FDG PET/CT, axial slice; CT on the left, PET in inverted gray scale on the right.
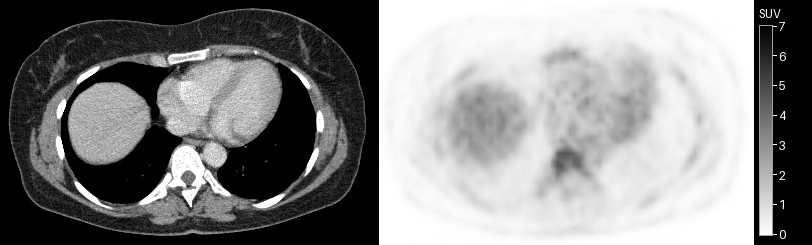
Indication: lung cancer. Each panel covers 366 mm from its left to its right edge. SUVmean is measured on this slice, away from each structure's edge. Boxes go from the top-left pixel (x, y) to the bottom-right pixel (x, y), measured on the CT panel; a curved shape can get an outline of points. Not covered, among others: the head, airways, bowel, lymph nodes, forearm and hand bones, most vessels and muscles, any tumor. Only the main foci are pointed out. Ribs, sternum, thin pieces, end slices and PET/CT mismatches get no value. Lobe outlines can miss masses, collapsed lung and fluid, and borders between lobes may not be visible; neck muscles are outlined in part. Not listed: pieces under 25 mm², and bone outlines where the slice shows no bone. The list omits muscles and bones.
Chest.
| Structure | Location | Uptake |
|---|---|---|
| lower lobe of the left lung | (218, 121) to (314, 197) | mean SUV 0.6 |
| lower lobe of the right lung | outline (78, 87) (84, 88) (70, 100) (64, 126) (70, 151) (85, 166) (106, 167) (123, 163) (139, 148) (150, 129) (164, 130) (180, 140) (170, 152) (154, 188) (141, 199) (132, 202) (101, 199) (88, 191) (74, 174) (62, 145) (61, 126) (65, 107) and (150, 103) to (155, 112) | mean SUV 0.7 |
| middle lobe of the right lung | (79, 63) to (167, 102) | mean SUV 0.6 |
| upper lobe of the left lung | (272, 66) to (315, 126) | mean SUV 0.4 |
| heart muscle | outline (250, 60) (266, 60) (274, 64) (281, 76) (283, 92) (271, 122) (252, 137) (236, 139) (233, 132) (254, 126) (272, 103) (275, 92) (272, 73) (264, 66) (251, 66) (232, 92) (217, 104) (215, 111) (211, 111) (208, 101) (231, 73) | mean SUV 1.8 |
| left atrium | (211, 116) to (229, 134) | - |
| right atrium | (158, 83) to (206, 132) | mean SUV 1.5 |
| left ventricle | (215, 66) to (274, 131) | mean SUV 2.2 |
| right ventricle | (176, 56) to (249, 103) | mean SUV 1.7 |
| aorta | (202, 143) to (226, 166) | mean SUV 1.9 |
| IVC | (165, 120) to (194, 135) | - |